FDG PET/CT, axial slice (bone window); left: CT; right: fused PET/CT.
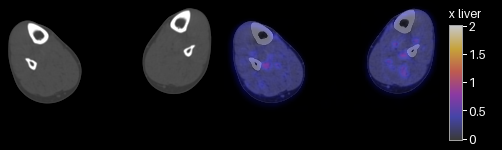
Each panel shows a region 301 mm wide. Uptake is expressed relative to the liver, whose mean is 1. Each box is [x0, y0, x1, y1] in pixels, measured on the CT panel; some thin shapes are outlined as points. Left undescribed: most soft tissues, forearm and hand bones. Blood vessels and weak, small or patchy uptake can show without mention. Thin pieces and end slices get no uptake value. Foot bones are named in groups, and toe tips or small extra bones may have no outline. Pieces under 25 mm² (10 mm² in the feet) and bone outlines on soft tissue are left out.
Lower legs.
| Structure | Location | Uptake |
|---|---|---|
| left fibula | [183, 44, 194, 56] | - |
| right fibula | [25, 57, 36, 70] | - |
| left tibia | [170, 9, 190, 33] | about 0.1 x liver |
| right tibia | [27, 22, 48, 44] | about 0.1 x liver |